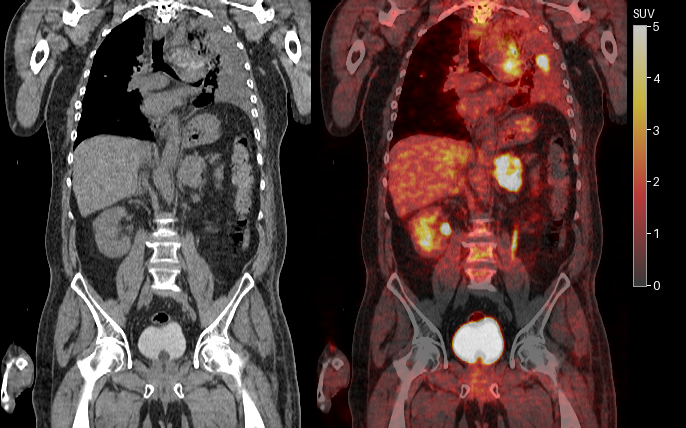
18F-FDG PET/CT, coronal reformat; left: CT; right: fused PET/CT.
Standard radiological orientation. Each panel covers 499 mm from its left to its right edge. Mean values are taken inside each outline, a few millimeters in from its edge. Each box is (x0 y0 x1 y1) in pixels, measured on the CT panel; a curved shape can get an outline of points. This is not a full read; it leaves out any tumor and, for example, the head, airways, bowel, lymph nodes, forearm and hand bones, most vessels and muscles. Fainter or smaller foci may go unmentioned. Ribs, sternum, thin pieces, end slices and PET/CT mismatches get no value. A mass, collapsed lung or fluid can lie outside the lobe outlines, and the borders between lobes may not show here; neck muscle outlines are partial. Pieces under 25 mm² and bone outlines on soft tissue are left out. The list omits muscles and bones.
The plane lies in the middle of the trunk.
[{"structure": "right adrenal gland", "location": "(133 180 142 194)"}, {"structure": "urinary bladder", "location": "(159 353 168 361)"}, {"structure": "right kidney", "location": "(93 206 129 256)", "uptake": "SUVmean 2.8"}, {"structure": "liver", "location": "(72 135 142 217)", "uptake": "SUVmean 2.0"}, {"structure": "left lower lobe", "location": "(200 98 204 104)"}, {"structure": "right lower lobe", "location": "(74 79 152 147)", "uptake": "SUVmean 0.4"}, {"structure": "right middle lobe", "location": "(115 79 126 87)"}, {"structure": "left upper lobe", "location": "(236 60 243 68) and (244 73 245 78) and (244 84 246 87)"}, {"structure": "right upper lobe", "location": "(89 15 142 80)", "uptake": "SUVmean 0.5"}, {"structure": "pancreas", "location": "(208 154 218 164)"}, {"structure": "stomach", "location": "(183 115 219 147)", "uptake": "SUVmean 1.6"}, {"structure": "left atrium", "location": "(144 92 180 115)", "uptake": "SUVmean 1.4"}, {"structure": "aorta", "location": "(153 115 179 202) and (170 51 190 67)", "uptake": "SUVmean 1.4"}, {"structure": "left iliac vein", "location": "outline 177,291 182,291 187,297 187,303 195,313 195,320 191,320 190,315 188,314 188,308 185,304 172,296 173,293 176,293", "uptake": "SUVmean 0.0"}, {"structure": "right iliac vein", "location": "(136 276 149 309)", "uptake": "SUVmean 0.0"}, {"structure": "inferior vena cava", "location": "(140 143 150 164)", "uptake": "SUVmean 2.7"}, {"structure": "pulmonary artery", "location": "(132 75 166 87) and (182 66 199 82)", "uptake": "SUVmean 1.6"}]
Increased uptake in or close to the urinary bladder lies at (138 321 186 363); peak above SUV 5, the top of the scale. On PET there is increased uptake at (104 220 114 245) and (124 223 134 234), in or next to the right kidney (highest among them: peak above SUV 5, the top of the scale).
Focal uptake in the chest, left of the midline, at (219 54 233 72): peak above SUV 5, the top of the scale. Increased uptake in the chest, left of the midline, next to the aorta and the pulmonary artery covers (182 38 206 74) (peak above SUV 5, the top of the scale). A focus of increased uptake lies in the lower neck or upper chest, near the midline, next to the spine, at (156 17 171 27); peak SUV 3.5 in this picture. There is a focus of increased uptake in the chest, near the midline (peak SUV 2.9 in this picture), at (156 30 164 33). At the edge of a vertebra, degenerative change or muscle can take up FDG; infection, inflammation or a tumor can look the same.
There is also increased uptake at (196 231 199 249) (peak above SUV 5, the top of the scale), outside the named organs. Uptake is also increased at (179 156 204 190), (136 317 177 348), (196 160 203 166) and (183 336 185 339) (highest among them: peak above SUV 5, the top of the scale).